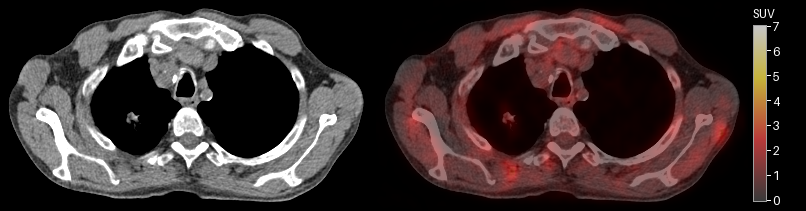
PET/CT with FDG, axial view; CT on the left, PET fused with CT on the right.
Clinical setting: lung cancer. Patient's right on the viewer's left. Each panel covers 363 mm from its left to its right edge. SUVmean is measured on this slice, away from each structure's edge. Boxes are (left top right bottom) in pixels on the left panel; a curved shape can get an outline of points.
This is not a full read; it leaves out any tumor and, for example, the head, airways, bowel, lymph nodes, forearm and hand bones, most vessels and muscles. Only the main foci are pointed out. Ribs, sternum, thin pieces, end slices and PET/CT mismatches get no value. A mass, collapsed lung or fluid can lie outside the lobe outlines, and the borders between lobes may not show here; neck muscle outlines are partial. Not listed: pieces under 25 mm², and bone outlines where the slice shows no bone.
Thoracic level.
Outlined structures:
- Left lower lobe: (225 144 270 156)
- Left upper lobe: (198 49 297 146); SUVmean about 0.2
- Right upper lobe: (92 58 179 152); SUVmean about 0.3
- Left thyroid lobe: (187 51 203 66)
- Right thyroid lobe: (176 51 186 63) and (170 58 175 64)
- Left deep back muscles: (194 158 224 180); SUVmean about 0.9
- Right deep back muscles: (152 157 184 179); SUVmean about 1.3
- Left clavicle: (205 38 215 47)
- Right clavicle: (151 35 170 53)
- Left scapula: outline 323,114 333,114 336,119 322,129 314,145 295,167 294,172 300,182 291,185 276,177 257,185 261,176 285,170 301,157 313,142; SUVmean about 1.0
- Right scapula: outline 40,108 53,111 73,148 78,147 86,155 102,160 120,185 111,182 103,165 94,160 81,160 73,153 67,157 70,178 55,175 53,170 61,163 61,157 52,128 36,116; SUVmean about 0.9
- Sternum: (155 18 215 40)
- Vertebrae (parts of two levels): (174 112 202 136) and (172 143 202 165) and (197 143 207 149) and (208 152 220 165) and (158 154 171 165); SUVmean about 0.9
- Right ribs: (117 37 144 65) and (83 67 107 94) and (91 130 114 149) and (148 155 157 163)
- Left ribs: (221 26 242 51) and (254 41 273 54) and (292 69 304 89) and outline 303,120 301,131 284,153 254,165 224,161 211,144 235,157 259,157 276,147
A focus of increased uptake lies at the level of the chest, 15 cm left of the midline, at (342 128 347 136); peak SUV 2.8 in this picture. Focal uptake in the chest, right of the midline, at (133 167 138 176): peak SUV 2.8 in this picture.